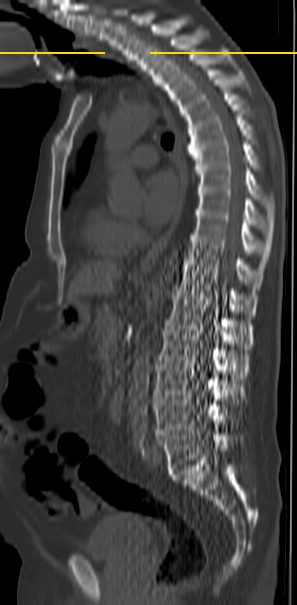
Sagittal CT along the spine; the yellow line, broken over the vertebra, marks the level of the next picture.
The line crosses the T1 vertebral body.
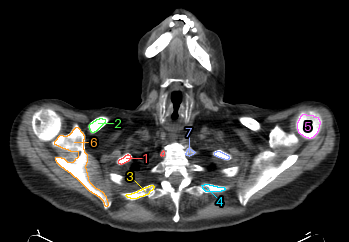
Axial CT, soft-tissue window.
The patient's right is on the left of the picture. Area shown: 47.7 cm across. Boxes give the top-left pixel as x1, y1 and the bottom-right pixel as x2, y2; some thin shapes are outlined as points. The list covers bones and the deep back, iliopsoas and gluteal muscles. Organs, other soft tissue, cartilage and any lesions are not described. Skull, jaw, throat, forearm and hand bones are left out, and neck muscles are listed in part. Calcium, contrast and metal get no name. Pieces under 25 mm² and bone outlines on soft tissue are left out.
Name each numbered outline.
1: right 1st rib
2: right clavicle
3: right 3rd rib
4: left 3rd rib
5: left humerus
6: right scapula
7: left 1st rib
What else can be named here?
Part of C7: x1=165 y1=143 x2=181 y2=149
T1 vertebra: x1=163 y1=149 x2=187 y2=165
Part of T2: outline 166,167 184,167 191,175 191,179 186,185 179,189 185,177 178,170 172,171 166,176 and x1=162 y1=182 x2=173 y2=194
Part of T3: x1=188 y1=186 x2=201 y2=195 and x1=149 y1=189 x2=164 y2=198 and x1=174 y1=204 x2=178 y2=220 and x1=173 y1=193 x2=177 y2=196
Left 2nd rib: x1=222 y1=168 x2=236 y2=175 and x1=190 y1=165 x2=202 y2=171
Right 2nd rib: x1=153 y1=163 x2=164 y2=171 and x1=112 y1=175 x2=122 y2=183
Left clavicle: x1=242 y1=118 x2=260 y2=130
Right humerus: x1=33 y1=111 x2=60 y2=139
Left scapula: outline 264,153 274,153 271,162 280,165 289,156 298,156 291,165 244,203 240,199 240,194 260,174 261,169 256,159 and x1=270 y1=128 x2=297 y2=145
Left deep back muscles: x1=182 y1=193 x2=202 y2=212
Right deep back muscles: x1=151 y1=195 x2=173 y2=215